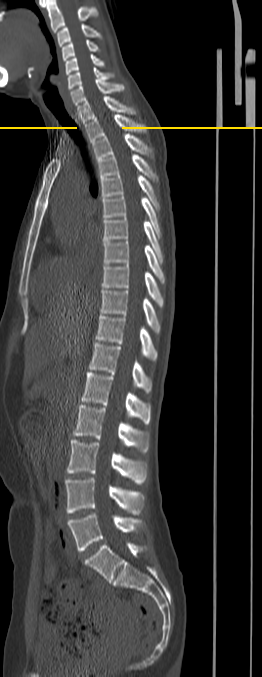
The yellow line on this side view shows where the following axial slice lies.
Level: T2.
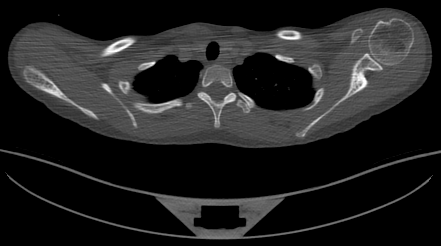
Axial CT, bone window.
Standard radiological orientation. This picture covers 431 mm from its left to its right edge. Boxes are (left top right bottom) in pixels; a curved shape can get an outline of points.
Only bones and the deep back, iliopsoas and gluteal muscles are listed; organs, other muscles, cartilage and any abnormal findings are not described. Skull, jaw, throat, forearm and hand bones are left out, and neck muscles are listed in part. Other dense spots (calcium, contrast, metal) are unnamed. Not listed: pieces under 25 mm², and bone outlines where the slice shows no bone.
The T2 vertebra is at (202 65 232 87) and outline 199,92 205,97 211,98 215,103 231,100 231,102 221,106 220,114 218,115 218,122 220,123 218,127 215,127 215,115 212,108 198,96. The part of T3 is at (236 100 249 113) and (224 92 235 100) and (185 103 194 108). The left 1st rib is at (275 54 292 62). Left 2nd rib: (309 65 321 77). Left 3rd rib at (238 92 254 107) and (307 88 323 108). The right 1st rib is at (138 61 154 70). The right 2nd rib is at (118 80 129 93). The right 3rd rib is at (133 98 181 113). Left clavicle at (276 30 302 40). Right clavicle: outline 129,37 135,39 131,44 108,56 96,57 105,48. Left humerus at (368 18 413 65). The left scapula is at outline 367,51 382,65 382,69 369,70 365,74 368,81 365,88 342,101 299,136 297,132 345,94 351,62 and (351 29 361 42). Right scapula at outline 40,45 46,47 52,56 44,69 45,74 96,118 27,80 26,66 and (62 59 85 68) and (127 108 135 126) and (102 84 114 95). Left deep back muscles at (222 106 247 128). Right deep back muscles: (182 103 212 125).